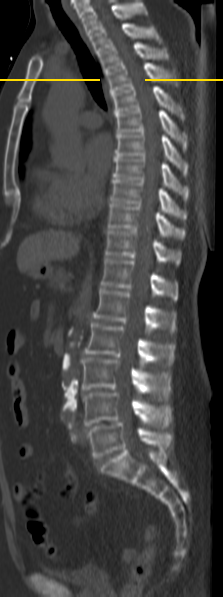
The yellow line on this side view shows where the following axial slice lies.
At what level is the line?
The slice is at T4.
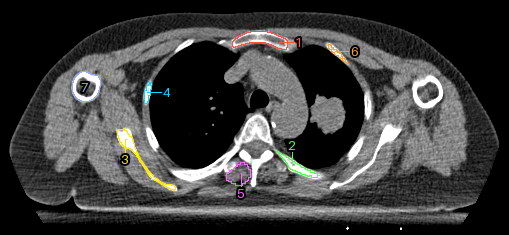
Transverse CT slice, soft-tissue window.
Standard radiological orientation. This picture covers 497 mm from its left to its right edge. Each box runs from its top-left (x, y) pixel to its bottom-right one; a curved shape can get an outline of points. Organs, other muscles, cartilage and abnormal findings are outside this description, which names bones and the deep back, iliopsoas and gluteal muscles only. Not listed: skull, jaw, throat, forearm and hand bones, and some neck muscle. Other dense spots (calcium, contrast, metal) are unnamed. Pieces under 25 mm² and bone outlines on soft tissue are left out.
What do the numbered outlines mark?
1: sternum
2: left 5th rib
3: right scapula
4: right 3rd rib
5: right deep back muscles
6: left 2nd rib
7: right humerus
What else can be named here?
T4 vertebra: (240, 115) to (271, 143) and (240, 153) to (271, 186)
Part of T5: (225, 161) to (234, 171) and (240, 150) to (250, 157) and (261, 150) to (270, 157)
Left 3rd rib: (365, 95) to (370, 118)
Left 4th rib: (348, 139) to (362, 160)
Right 2nd rib: (175, 41) to (191, 52)
Right 4th rib: (148, 129) to (157, 151)
Right 5th rib: outline (237, 140) (240, 143) (239, 149) (219, 171) (193, 180) (178, 177) (172, 172) (204, 169) (229, 152)
Left humerus: (412, 75) to (442, 107)
Left scapula: outline (390, 123) (398, 126) (399, 131) (390, 142) (378, 150) (372, 163) (351, 180) (332, 188) (333, 183) (344, 182) (371, 160) (383, 130)
Left deep back muscles: (260, 162) to (287, 185)